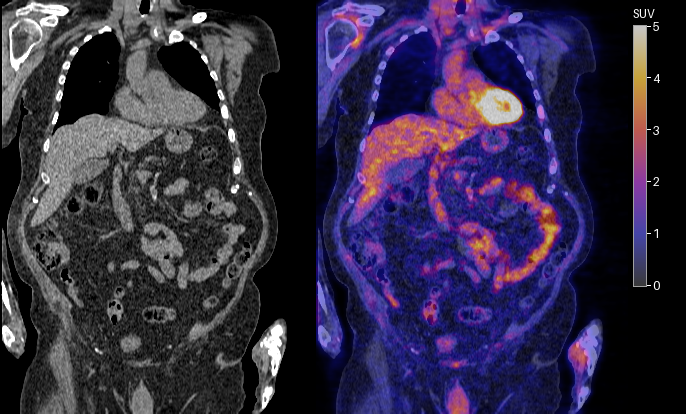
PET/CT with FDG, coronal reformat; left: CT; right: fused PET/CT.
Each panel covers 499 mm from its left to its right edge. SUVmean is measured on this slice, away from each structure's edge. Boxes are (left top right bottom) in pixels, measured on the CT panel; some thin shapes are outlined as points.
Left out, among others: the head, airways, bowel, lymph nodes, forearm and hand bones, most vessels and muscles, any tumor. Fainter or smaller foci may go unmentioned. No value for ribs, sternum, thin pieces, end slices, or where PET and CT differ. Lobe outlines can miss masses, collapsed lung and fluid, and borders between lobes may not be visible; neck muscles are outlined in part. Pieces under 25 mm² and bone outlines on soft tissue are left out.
The plane lies in the middle of the trunk.
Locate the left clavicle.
At (193 11 205 21) and (155 30 156 35).
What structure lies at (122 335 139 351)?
Urinary bladder, peak SUV 2.6 in this picture.
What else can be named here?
Pulmonary artery: (147 71 164 83); SUVmean 2.1
Left upper lobe: (158 43 218 110); SUVmean 0.6
Liver: outline 88,114 98,114 104,118 118,118 146,129 163,129 163,132 147,143 143,143 135,151 129,151 121,143 112,143 102,156 88,156 72,170 73,181 71,186 54,211 39,224 31,226 35,210 49,184 47,163 52,135 58,127 72,126 79,118; SUVmean 2.7
Right ribs: (98 26 109 33) and (84 36 90 42) and (69 47 76 55) and (63 62 69 68) and (59 77 64 83) and (56 92 62 100) and (52 112 57 125) and (44 139 48 151) and (41 172 48 183) and (33 197 36 201)
Right thyroid lobe: (125 0 140 23)
Right upper lobe: (65 32 119 87); SUVmean 0.7
Gallbladder: (73 159 103 183); SUVmean 1.3
Left ribs: (171 32 182 40) and (190 41 195 48) and (200 56 206 63) and (210 71 217 80) and (218 90 223 98) and (221 107 227 117) and (229 129 234 141) and (233 157 240 171)
Right clavicle: (31 2 67 16); SUVmean 1.2
Right scapula: (39 13 57 27) and (16 4 31 18); SUVmean 1.4
Right humerus: (9 19 41 70); SUVmean 0.9
Right ventricle: (139 79 172 126); SUVmean 2.9
Aorta: (126 49 146 95); SUVmean 2.5
Portal and splenic vein: (135 169 150 177) and (110 144 115 151)
Right middle lobe: (59 86 112 115); SUVmean 0.5
Stomach: (165 127 192 153); SUVmean 1.4
Left ventricle: (172 94 201 119); above SUV 5, the top of the scale
Left thyroid lobe: (141 15 153 23)
Right atrium: (115 86 140 121); SUVmean 2.5
Pancreas: (138 155 167 168) and (127 170 139 192); SUVmean 1.4
Myocardium: (159 88 205 123); above SUV 5, the top of the scale
Right lower lobe: (54 114 79 128)